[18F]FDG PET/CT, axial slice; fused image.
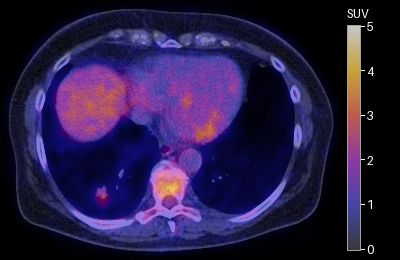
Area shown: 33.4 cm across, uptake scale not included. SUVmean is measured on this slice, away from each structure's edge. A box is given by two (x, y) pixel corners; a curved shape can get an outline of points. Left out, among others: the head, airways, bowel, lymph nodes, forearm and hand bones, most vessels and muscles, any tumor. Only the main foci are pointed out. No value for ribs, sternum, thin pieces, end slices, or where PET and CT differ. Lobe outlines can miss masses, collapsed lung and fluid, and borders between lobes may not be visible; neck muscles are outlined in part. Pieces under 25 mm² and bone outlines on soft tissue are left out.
Level of the lung bases and upper abdomen.
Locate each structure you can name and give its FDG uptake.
[{"structure": "liver", "location": "(56, 66)-(123, 138)", "uptake": "SUVmean about 2.4"}, {"structure": "left lower lobe", "location": "(192, 98)-(293, 212)", "uptake": "SUVmean about 0.5"}, {"structure": "right lower lobe", "location": "(43, 73)-(159, 218)", "uptake": "SUVmean about 0.7"}, {"structure": "right middle lobe", "location": "(58, 66)-(69, 74)"}, {"structure": "left upper lobe", "location": "(240, 67)-(288, 118)", "uptake": "SUVmean about 0.2"}, {"structure": "myocardium", "location": "outline (217, 58) (231, 59) (242, 72) (245, 82) (242, 105) (225, 131) (209, 140) (198, 140) (192, 133) (211, 129) (229, 112) (237, 92) (235, 70) (228, 65) (210, 69) (191, 94) (180, 102) (174, 114) (170, 112) (170, 101) (193, 73)", "uptake": "SUVmean about 1.7"}, {"structure": "left atrium", "location": "(169, 116)-(191, 135)"}, {"structure": "right atrium", "location": "(127, 76)-(166, 121)", "uptake": "SUVmean about 1.9"}, {"structure": "left ventricle", "location": "(173, 66)-(236, 132)", "uptake": "SUVmean about 1.8"}, {"structure": "right ventricle", "location": "(140, 55)-(216, 103)", "uptake": "SUVmean about 1.4"}, {"structure": "aorta", "location": "(178, 149)-(202, 172)", "uptake": "SUVmean about 1.4"}, {"structure": "inferior vena cava", "location": "(130, 110)-(151, 125)"}, {"structure": "left deep back muscles", "location": "(177, 218)-(220, 234)", "uptake": "SUVmean about 0.9"}, {"structure": "right deep back muscles", "location": "(127, 218)-(166, 237)", "uptake": "SUVmean about 0.8"}, {"structure": "sternum", "location": "(158, 38)-(180, 47)"}, {"structure": "vertebrae (parts of two levels)", "location": "(140, 167)-(200, 223) and (169, 221)-(174, 231)", "uptake": "SUVmean about 3.0"}, {"structure": "right ribs", "location": "(53, 55)-(68, 71) and (36, 90)-(43, 111) and (36, 136)-(46, 169) and outline (142, 211) (138, 221) (114, 228) (97, 228) (84, 222) (73, 212) (97, 221) (115, 221) (131, 218)"}, {"structure": "left ribs", "location": "(270, 58)-(283, 71) and (290, 87)-(299, 101) and (294, 126)-(300, 148) and outline (283, 182) (277, 197) (259, 214) (242, 222) (229, 220) (251, 212)"}]